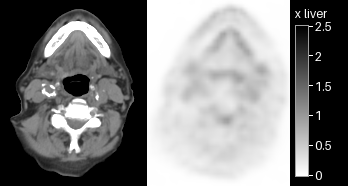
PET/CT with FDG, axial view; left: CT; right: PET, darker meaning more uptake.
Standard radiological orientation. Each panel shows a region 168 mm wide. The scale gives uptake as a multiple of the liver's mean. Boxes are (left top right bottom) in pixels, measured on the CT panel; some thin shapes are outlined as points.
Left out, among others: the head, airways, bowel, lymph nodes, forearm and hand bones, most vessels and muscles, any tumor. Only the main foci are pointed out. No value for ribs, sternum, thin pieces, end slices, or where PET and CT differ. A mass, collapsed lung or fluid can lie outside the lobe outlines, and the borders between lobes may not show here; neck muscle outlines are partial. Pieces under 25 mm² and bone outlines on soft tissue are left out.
Level of the middle cervical spine.
Outlined structures:
Left deep back muscles (part): (82 136 95 151)
Right deep back muscles (part): (46 136 62 152)
Cervical vertebrae (parts of three levels): (73 99 83 102) and (52 104 96 118) and (86 114 101 126) and outline 55,114 59,115 73,130 82,128 91,119 94,120 87,123 78,135 76,143 79,151 76,152 73,149 69,152 71,135 63,127 53,125 52,117